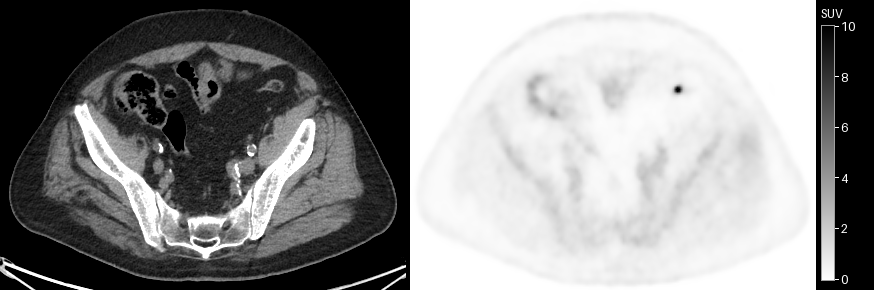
FDG PET/CT, transverse slice; left: CT; right: PET, darker meaning more uptake.
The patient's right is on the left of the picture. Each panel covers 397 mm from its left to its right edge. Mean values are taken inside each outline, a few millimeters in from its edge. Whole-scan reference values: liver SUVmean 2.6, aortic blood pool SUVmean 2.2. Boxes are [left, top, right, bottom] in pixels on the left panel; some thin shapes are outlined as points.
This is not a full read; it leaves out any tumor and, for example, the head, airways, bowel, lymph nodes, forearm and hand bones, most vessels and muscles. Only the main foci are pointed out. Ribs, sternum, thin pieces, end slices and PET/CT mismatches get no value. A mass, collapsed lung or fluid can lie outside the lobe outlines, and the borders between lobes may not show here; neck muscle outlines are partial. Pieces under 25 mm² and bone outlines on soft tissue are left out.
Pelvic level.
| Structure | Location | Uptake |
|---|---|---|
| left iliac artery | [247, 144, 255, 155] | - |
| right iliac artery | [153, 142, 162, 151] | - |
| left iliac vein | [240, 157, 254, 174] | - |
| right iliac vein | [153, 158, 163, 172] | - |
| right deep back muscles | [178, 248, 191, 254] | - |
| left gluteus maximus | [256, 207, 350, 255] | SUVmean about 0.8 |
| right gluteus maximus | outline 71,209 92,212 122,227 144,246 146,253 133,254 99,237 75,222 68,214 | SUVmean about 0.6 |
| left gluteus medius | [276, 128, 357, 221] | SUVmean about 1.1 |
| right gluteus medius | outline 59,132 64,135 73,169 128,207 132,220 124,221 90,202 62,200 48,192 46,169 50,146 52,138 | SUVmean about 0.6 |
| left gluteus minimus | outline 324,120 332,121 337,129 323,161 312,172 288,185 287,179 312,154 318,126 | SUVmean about 1.1 |
| right gluteus minimus | outline 70,123 77,127 88,157 119,184 123,196 115,195 78,165 69,138 | SUVmean about 0.8 |
| left iliopsoas | [258, 99, 314, 164] | SUVmean about 0.7 |
| right iliopsoas | [96, 116, 147, 171] | SUVmean about 0.6 |
| left ilium | outline 308,119 314,122 312,150 307,160 284,181 262,234 252,239 250,219 255,186 | SUVmean about 1.5 |
| right ilium | outline 79,105 86,106 91,120 113,153 143,180 154,195 159,233 156,247 146,242 123,185 92,159 75,115 75,108 | SUVmean about 1.5 |
| sacrum | [157, 192, 250, 257] | SUVmean about 1.4 |